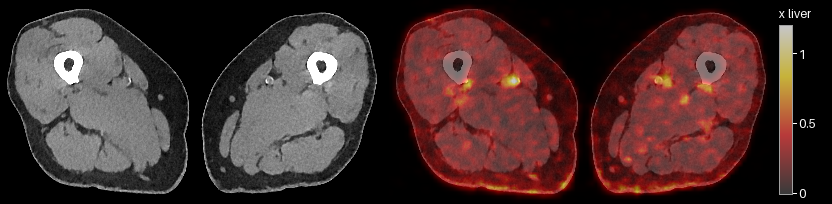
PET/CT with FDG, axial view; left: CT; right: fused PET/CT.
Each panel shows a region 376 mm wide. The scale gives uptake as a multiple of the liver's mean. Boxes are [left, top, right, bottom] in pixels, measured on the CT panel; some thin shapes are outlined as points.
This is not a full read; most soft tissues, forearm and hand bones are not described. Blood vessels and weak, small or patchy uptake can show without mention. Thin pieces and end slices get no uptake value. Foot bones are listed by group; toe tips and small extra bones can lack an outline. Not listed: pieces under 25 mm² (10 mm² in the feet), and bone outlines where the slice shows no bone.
The slice passes through the thighs.
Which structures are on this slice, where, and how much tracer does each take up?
[{"structure": "left femur", "location": "[308, 49, 338, 84]", "uptake": "mean uptake 0.1 times the liver's"}, {"structure": "right femur", "location": "[53, 48, 83, 82]", "uptake": "mean uptake 0.1 times the liver's"}]